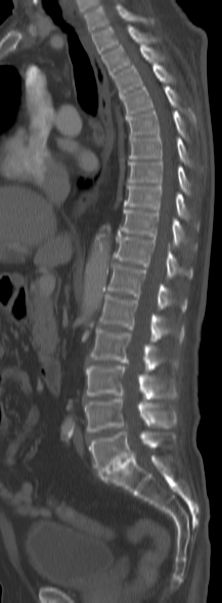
CT, side view through the middle of the spine, bone window.
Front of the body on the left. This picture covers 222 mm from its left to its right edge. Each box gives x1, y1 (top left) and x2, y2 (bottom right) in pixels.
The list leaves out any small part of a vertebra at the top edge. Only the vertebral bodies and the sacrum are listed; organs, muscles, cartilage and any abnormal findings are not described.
The vertebral bodies shown are:
C7: x1=79 y1=0 x2=89 y2=8 (cut by the top edge)
T1: x1=86 y1=9 x2=106 y2=27
T2: x1=93 y1=30 x2=114 y2=50
T3: x1=104 y1=49 x2=127 y2=70
T4: x1=114 y1=69 x2=140 y2=91
T5: x1=123 y1=90 x2=151 y2=113
T6: x1=129 y1=114 x2=158 y2=134
T7: x1=131 y1=138 x2=161 y2=158
T8: x1=131 y1=162 x2=162 y2=182
T9: x1=128 y1=186 x2=159 y2=208
T10: x1=124 y1=211 x2=158 y2=235
T11: x1=116 y1=237 x2=154 y2=264
T12: x1=110 y1=267 x2=145 y2=293
L1: x1=102 y1=297 x2=136 y2=326
L2: x1=93 y1=330 x2=128 y2=359
L3: x1=86 y1=366 x2=122 y2=395
L4: x1=85 y1=399 x2=122 y2=431
L5: x1=91 y1=432 x2=129 y2=467
Sacrum and coccyx: x1=102 y1=453 x2=198 y2=584